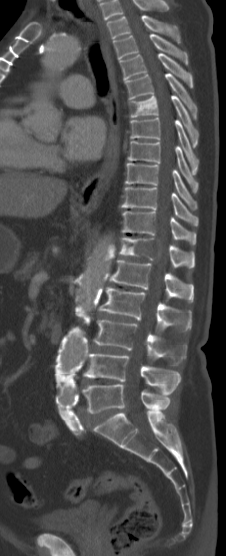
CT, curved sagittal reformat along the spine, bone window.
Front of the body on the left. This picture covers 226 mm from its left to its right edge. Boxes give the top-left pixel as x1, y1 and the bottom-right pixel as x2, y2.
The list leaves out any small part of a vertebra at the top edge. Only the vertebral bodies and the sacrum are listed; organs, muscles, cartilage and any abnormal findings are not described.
The vertebral bodies shown are:
- T1: x1=102 y1=0 x2=120 y2=17 (only partly shown)
- T2: x1=109 y1=18 x2=128 y2=35
- T3: x1=114 y1=37 x2=137 y2=55
- T4: x1=120 y1=57 x2=144 y2=77
- T5: x1=127 y1=76 x2=153 y2=96
- T6: x1=131 y1=99 x2=157 y2=114
- T7: x1=132 y1=120 x2=159 y2=138
- T8: x1=131 y1=142 x2=159 y2=161
- T9: x1=127 y1=164 x2=158 y2=183
- T10: x1=125 y1=187 x2=157 y2=207
- T11: x1=124 y1=211 x2=155 y2=233
- T12: x1=121 y1=238 x2=156 y2=258
- L1: x1=114 y1=262 x2=150 y2=287
- L2: x1=105 y1=289 x2=143 y2=316
- L3: x1=97 y1=321 x2=134 y2=347
- L4: x1=87 y1=354 x2=126 y2=380
- L5: x1=84 y1=385 x2=122 y2=413
- Sacrum and coccyx: x1=93 y1=411 x2=192 y2=545